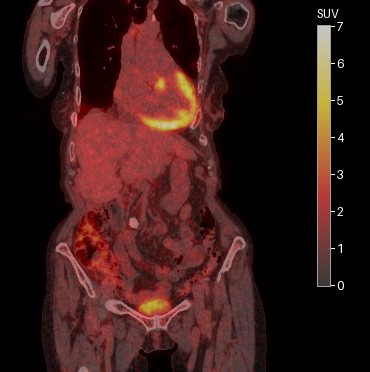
18F-FDG PET/CT, coronal reformat; fused image.
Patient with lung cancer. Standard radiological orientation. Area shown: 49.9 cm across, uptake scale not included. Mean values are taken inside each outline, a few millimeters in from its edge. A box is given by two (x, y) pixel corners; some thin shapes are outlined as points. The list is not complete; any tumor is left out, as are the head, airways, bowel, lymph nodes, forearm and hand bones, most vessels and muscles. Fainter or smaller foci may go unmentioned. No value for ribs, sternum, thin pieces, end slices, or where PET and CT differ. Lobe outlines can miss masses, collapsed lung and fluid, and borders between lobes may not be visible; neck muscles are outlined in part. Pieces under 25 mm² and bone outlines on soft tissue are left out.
The plane lies in the front part of the trunk.
[{"structure": "bladder", "location": "(138, 299)-(170, 314)", "uptake": "SUV up to 5.1 here"}, {"structure": "gallbladder", "location": "(86, 199)-(92, 203)"}, {"structure": "liver", "location": "(76, 118)-(193, 202)", "uptake": "mean SUV 1.9"}, {"structure": "middle lobe of the right lung", "location": "(80, 68)-(119, 105)", "uptake": "mean SUV 0.5"}, {"structure": "upper lobe of the left lung", "location": "(155, 0)-(198, 77)", "uptake": "mean SUV 0.5"}, {"structure": "upper lobe of the right lung", "location": "(77, 0)-(132, 73)", "uptake": "mean SUV 0.4"}, {"structure": "stomach with its contents", "location": "(162, 159)-(189, 210)", "uptake": "mean SUV 1.5"}, {"structure": "heart muscle", "location": "(178, 96)-(195, 125) and (171, 102)-(174, 108)", "uptake": "SUV up to 5.4 here"}, {"structure": "right atrium", "location": "(113, 67)-(146, 113)", "uptake": "mean SUV 1.8"}, {"structure": "right ventricle", "location": "(135, 66)-(189, 126)", "uptake": "mean SUV 2.6"}, {"structure": "aorta", "location": "(134, 21)-(158, 80)", "uptake": "mean SUV 1.6"}, {"structure": "left external iliac or femoral artery", "location": "(200, 279)-(209, 298)"}, {"structure": "left femoral artery", "location": "(205, 308)-(210, 318)"}, {"structure": "left external iliac or femoral vein", "location": "(192, 283)-(203, 317)", "uptake": "mean SUV 1.2"}, {"structure": "right external iliac or femoral vein", "location": "(108, 283)-(112, 296)"}, {"structure": "pulmonary artery", "location": "(153, 44)-(173, 67)", "uptake": "mean SUV 1.5"}, {"structure": "right gluteus medius", "location": "(55, 264)-(67, 309)", "uptake": "mean SUV 0.9"}, {"structure": "left gluteus minimus", "location": "(232, 256)-(239, 270)"}, {"structure": "right gluteus minimus", "location": "(63, 257)-(79, 305)", "uptake": "mean SUV 0.9"}, {"structure": "left iliopsoas muscle", "location": "(212, 278)-(224, 310)", "uptake": "mean SUV 1.1"}, {"structure": "right iliopsoas muscle", "location": "(89, 278)-(109, 303) and (86, 315)-(99, 337)", "uptake": "mean SUV 1.4"}, {"structure": "left pubis", "location": "outline (183, 300) (187, 300) (189, 307) (173, 315) (165, 329) (157, 328) (157, 315) (167, 312)", "uptake": "mean SUV 1.5"}, {"structure": "left iliac bone", "location": "outline (236, 236) (241, 237) (245, 244) (234, 253) (228, 269) (222, 272) (220, 270) and (218, 274)-(219, 279)", "uptake": "mean SUV 1.2"}, {"structure": "right acetabulum and pubis", "location": "outline (108, 300) (121, 301) (129, 308) (147, 317) (154, 316) (156, 327) (146, 330) (140, 320) (128, 313) (118, 313) (108, 309) (106, 307)", "uptake": "mean SUV 1.3"}, {"structure": "right iliac bone", "location": "outline (62, 241) (67, 245) (73, 258) (88, 279) (93, 291) (93, 297) (87, 293) (80, 283) (69, 259) (56, 250) (56, 246)", "uptake": "mean SUV 1.3"}, {"structure": "right femur", "location": "(77, 366)-(87, 371)"}, {"structure": "left humerus", "location": "(224, 0)-(248, 28)", "uptake": "mean SUV 0.3"}, {"structure": "right humerus", "location": "(36, 39)-(48, 72)", "uptake": "mean SUV 0.5"}, {"structure": "left scapula", "location": "(215, 1)-(222, 8)"}, {"structure": "right scapula", "location": "(51, 3)-(73, 28) and (38, 0)-(51, 5)", "uptake": "mean SUV 1.1"}, {"structure": "right ribs", "location": "(77, 7)-(81, 17) and (74, 36)-(76, 43) and (75, 64)-(79, 77) and (76, 88)-(81, 105) and (71, 112)-(76, 126) and (69, 142)-(73, 159)"}, {"structure": "left ribs", "location": "(179, 0)-(185, 4) and (193, 13)-(196, 25) and (197, 36)-(201, 43) and (197, 58)-(199, 71) and (197, 81)-(201, 92) and (190, 109)-(199, 128) and (200, 134)-(205, 144)"}]
Focal uptake in the chest, near the midline, next to the aorta, at (132, 31)-(134, 34): SUV up to 2.8 here.